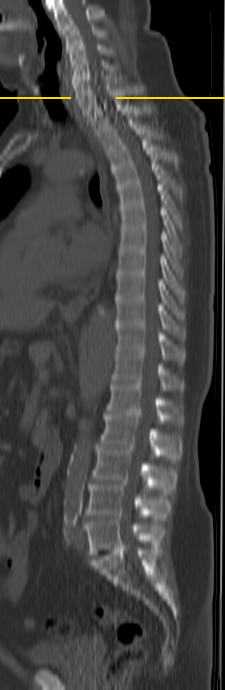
Sagittal CT along the spine; the yellow line, broken over the vertebra, marks the level of the next picture.
The line runs through the body of C7.
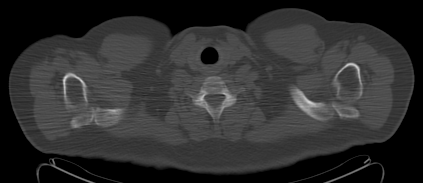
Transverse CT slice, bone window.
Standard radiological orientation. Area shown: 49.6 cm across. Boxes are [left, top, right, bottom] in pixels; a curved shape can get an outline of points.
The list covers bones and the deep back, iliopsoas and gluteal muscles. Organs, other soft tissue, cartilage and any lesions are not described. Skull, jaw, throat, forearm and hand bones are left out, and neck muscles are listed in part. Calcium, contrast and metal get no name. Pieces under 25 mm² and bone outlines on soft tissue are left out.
Labeled structures:
Part of C6: [206, 77, 219, 82]
C7 vertebra: outline 206,81 223,82 228,90 243,89 236,95 234,103 223,108 216,122 206,109 194,104 192,98 186,94 186,91 198,93
Left clavicle: [293, 88, 332, 118]
Right clavicle: [94, 109, 122, 124]
Left humerus: [333, 62, 362, 103]
Right humerus: [63, 72, 89, 113]
Left scapula: [332, 99, 358, 117]
Right scapula: [71, 107, 94, 127]
Left deep back muscles (part): [222, 109, 245, 136]
Right deep back muscles (part): [181, 109, 208, 135]